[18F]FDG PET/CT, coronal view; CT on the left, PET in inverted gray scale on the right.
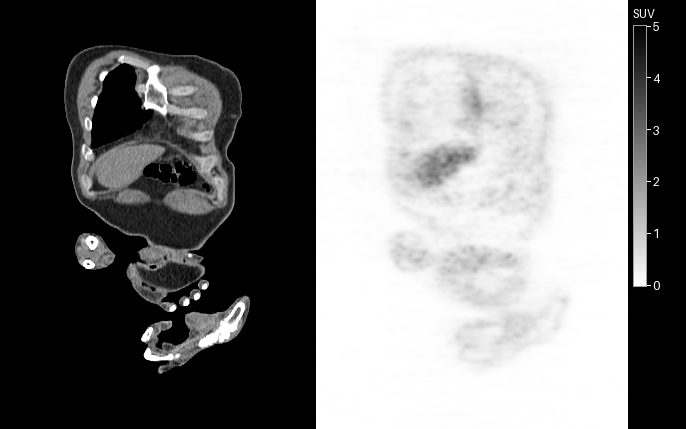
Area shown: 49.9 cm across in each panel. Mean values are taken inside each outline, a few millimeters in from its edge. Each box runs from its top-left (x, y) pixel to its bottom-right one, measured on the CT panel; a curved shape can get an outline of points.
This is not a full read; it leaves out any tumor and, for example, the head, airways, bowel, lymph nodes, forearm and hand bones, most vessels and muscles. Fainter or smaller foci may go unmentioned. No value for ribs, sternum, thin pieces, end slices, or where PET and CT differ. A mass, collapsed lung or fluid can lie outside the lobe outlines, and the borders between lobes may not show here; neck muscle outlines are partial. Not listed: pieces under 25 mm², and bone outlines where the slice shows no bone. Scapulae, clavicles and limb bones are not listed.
The plane lies in the front part of the trunk.
Liver (92, 144) to (164, 190): SUVmean 2.0. Right middle lobe, (91, 97) to (150, 145), SUVmean 0.4. The right upper lobe is at (98, 64) to (137, 98), SUVmean 0.3. The sternum is at (144, 66) to (167, 113). Right ribs at (118, 56) to (123, 61) and (99, 71) to (106, 80) and (91, 96) to (95, 108) and (84, 118) to (90, 128) and (82, 144) to (91, 158).